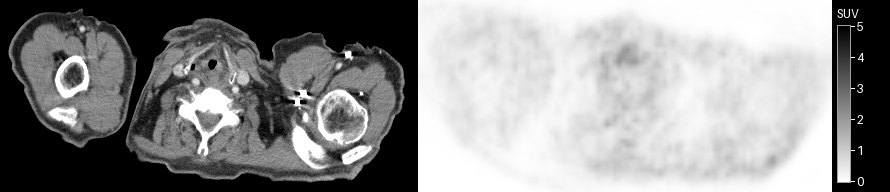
18F-FDG PET/CT, transverse slice; CT on the left, PET in inverted gray scale on the right.
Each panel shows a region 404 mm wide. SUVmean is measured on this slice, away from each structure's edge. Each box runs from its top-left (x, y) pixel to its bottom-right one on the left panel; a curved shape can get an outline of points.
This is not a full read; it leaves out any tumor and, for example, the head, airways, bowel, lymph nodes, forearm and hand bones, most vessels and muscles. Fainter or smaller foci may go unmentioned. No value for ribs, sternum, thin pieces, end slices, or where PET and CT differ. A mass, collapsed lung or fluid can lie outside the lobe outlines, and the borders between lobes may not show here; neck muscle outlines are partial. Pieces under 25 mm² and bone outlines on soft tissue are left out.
The slice passes through the lower neck.
[{"structure": "left deep back muscles (part)", "location": "(211, 131) to (239, 154)", "uptake": "SUVmean 0.5"}, {"structure": "right deep back muscles (part)", "location": "(168, 131) to (192, 148)"}, {"structure": "left clavicle", "location": "(292, 126) to (324, 167)", "uptake": "SUVmean 0.9"}, {"structure": "left humerus", "location": "(316, 89) to (367, 145)", "uptake": "SUVmean 0.5"}, {"structure": "right humerus", "location": "(55, 55) to (88, 98)", "uptake": "SUVmean 0.3"}, {"structure": "left scapula", "location": "(342, 145) to (370, 163) and (303, 113) to (307, 121)", "uptake": "SUVmean 1.0"}, {"structure": "right scapula", "location": "(49, 106) to (75, 125)", "uptake": "SUVmean 0.3"}, {"structure": "cervical vertebrae (parts of two levels)", "location": "(203, 89) to (218, 93) and outline (191, 91) (196, 95) (221, 92) (230, 100) (225, 104) (228, 111) (241, 109) (235, 114) (238, 123) (226, 123) (207, 138) (205, 154) (204, 150) (199, 153) (202, 134) (196, 124) (179, 113) (180, 106) (185, 103) (179, 98) (188, 104) (196, 100)", "uptake": "SUVmean 1.0"}]